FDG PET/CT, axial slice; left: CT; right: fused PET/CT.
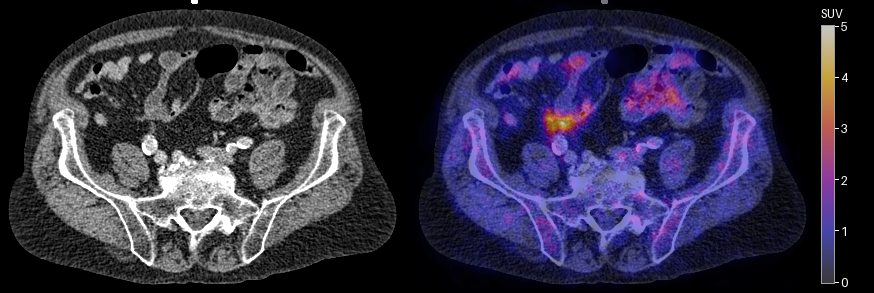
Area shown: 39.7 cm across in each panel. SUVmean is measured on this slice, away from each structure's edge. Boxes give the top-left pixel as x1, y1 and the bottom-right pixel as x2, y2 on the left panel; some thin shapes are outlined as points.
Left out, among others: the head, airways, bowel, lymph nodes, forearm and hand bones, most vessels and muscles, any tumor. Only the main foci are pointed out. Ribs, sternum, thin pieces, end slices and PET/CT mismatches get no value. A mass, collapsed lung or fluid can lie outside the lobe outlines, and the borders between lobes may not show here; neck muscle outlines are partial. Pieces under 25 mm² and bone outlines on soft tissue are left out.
Pelvic level.
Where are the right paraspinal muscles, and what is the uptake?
At x1=158 y1=234 x2=189 y2=270; mean SUV 0.6.
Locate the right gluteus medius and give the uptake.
At x1=39 y1=174 x2=126 y2=245; mean SUV 0.9.
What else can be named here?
Sacrum: x1=132 y1=169 x2=258 y2=244; mean SUV 1.0
Right iliac bone: outline 62,109 69,109 72,113 75,144 84,170 102,188 131,197 132,207 152,237 152,264 146,264 132,252 129,234 115,206 65,178 59,170 62,139 53,116; mean SUV 1.2
Left gluteus medius: outline 347,151 352,151 357,159 358,179 346,204 283,241 272,241 273,228 283,209 293,200 334,179 343,168; mean SUV 0.8
Right iliopsoas muscle: x1=79 y1=143 x2=146 y2=192; mean SUV 0.9
Left iliac artery: x1=227 y1=137 x2=252 y2=152
Left paraspinal muscles: x1=202 y1=239 x2=237 y2=270; mean SUV 0.5
Right gluteus minimus: x1=50 y1=137 x2=57 y2=158
Right iliac vein: x1=153 y1=151 x2=166 y2=164
Left iliac vein: x1=198 y1=146 x2=234 y2=164; mean SUV 1.3
Left psoas muscle: x1=249 y1=140 x2=283 y2=184; mean SUV 1.0
Left iliacus muscle: outline 315,122 320,125 320,148 312,172 295,187 273,193 292,178 309,153; mean SUV 1.1
Right iliac artery: x1=142 y1=136 x2=157 y2=153
Right gluteus maximus: x1=105 y1=250 x2=129 y2=261
Left iliac bone: outline 329,109 345,120 335,143 335,172 278,206 263,242 263,250 244,264 242,242 264,200 288,194 315,170 321,150 324,113; mean SUV 1.2
There is increased uptake outside the named organs at x1=147 y1=119 x2=158 y2=126 (peak above the display maximum of SUV 5).